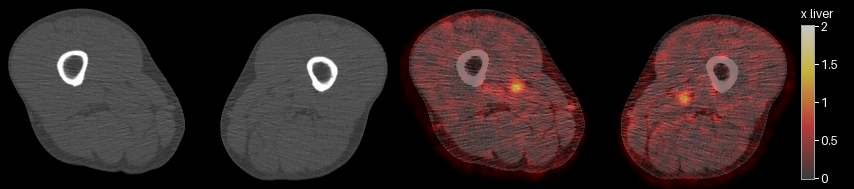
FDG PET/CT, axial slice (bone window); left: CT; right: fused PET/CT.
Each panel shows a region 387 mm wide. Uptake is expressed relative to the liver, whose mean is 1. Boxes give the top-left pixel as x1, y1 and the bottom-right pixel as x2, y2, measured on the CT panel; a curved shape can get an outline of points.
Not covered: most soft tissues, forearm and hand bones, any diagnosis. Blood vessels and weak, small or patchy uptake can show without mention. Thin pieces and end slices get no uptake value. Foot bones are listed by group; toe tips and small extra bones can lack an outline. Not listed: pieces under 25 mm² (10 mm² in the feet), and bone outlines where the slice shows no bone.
The slice passes through the thighs.
Left femur, x1=306 y1=55 x2=338 y2=92, about 0.2 x liver. The right femur is at x1=56 y1=49 x2=88 y2=87, about 0.1 x liver.
There is a focus of increased uptake in the right thigh (up to 1.4 x liver), at x1=111 y1=81 x2=123 y2=92. Blood vessels and other physiologic uptake can look like this, as can disease.